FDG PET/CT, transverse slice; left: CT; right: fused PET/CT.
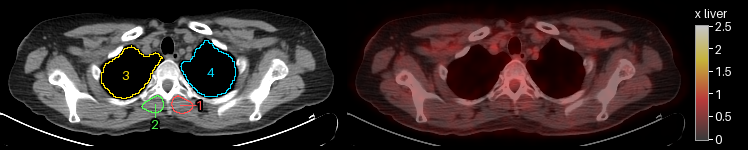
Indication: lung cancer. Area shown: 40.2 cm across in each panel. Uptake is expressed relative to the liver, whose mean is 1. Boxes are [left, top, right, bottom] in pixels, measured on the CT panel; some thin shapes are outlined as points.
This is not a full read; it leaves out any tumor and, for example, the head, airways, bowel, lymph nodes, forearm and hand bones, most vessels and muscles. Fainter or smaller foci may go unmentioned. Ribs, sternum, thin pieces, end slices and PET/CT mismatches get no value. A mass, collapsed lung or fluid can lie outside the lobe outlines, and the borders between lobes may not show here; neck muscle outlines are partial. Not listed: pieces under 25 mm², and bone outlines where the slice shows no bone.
Lower neck and top of the chest.
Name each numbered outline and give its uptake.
1: left paraspinal muscles, about 0.5 x liver
2: right paraspinal muscles, about 0.3 x liver
3: upper lobe of the right lung, about 0.2 x liver
4: upper lobe of the left lung, about 0.1 x liver
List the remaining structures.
Left clavicle: [191, 22, 211, 34]
Right clavicle: [121, 28, 141, 41]
Left scapula: outline 275,59 283,62 287,72 270,84 257,119 250,119 255,107 253,102 248,101 249,98 241,99 242,102 236,104 238,106 226,107 233,99 241,95 244,97 256,89; about 0.3 x liver
Right scapula: outline 57,68 74,82 80,93 88,96 79,98 75,103 77,121 69,119 63,88 48,79 49,74; about 0.4 x liver
Vertebrae (parts of two levels): [156, 60, 179, 77] and [143, 77, 189, 99] and [164, 97, 169, 102]
Right ribs: [108, 47, 121, 58] and [93, 66, 100, 79] and outline 150,80 153,81 153,86 139,99 124,104 112,102 112,99 128,100 135,98
Left ribs: [213, 40, 226, 50] and [236, 59, 245, 73] and outline 180,77 191,87 192,91 206,99 221,98 234,91 236,92 225,100 211,103 192,95 184,88